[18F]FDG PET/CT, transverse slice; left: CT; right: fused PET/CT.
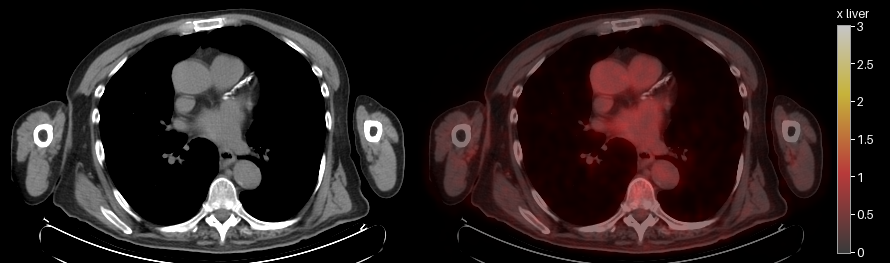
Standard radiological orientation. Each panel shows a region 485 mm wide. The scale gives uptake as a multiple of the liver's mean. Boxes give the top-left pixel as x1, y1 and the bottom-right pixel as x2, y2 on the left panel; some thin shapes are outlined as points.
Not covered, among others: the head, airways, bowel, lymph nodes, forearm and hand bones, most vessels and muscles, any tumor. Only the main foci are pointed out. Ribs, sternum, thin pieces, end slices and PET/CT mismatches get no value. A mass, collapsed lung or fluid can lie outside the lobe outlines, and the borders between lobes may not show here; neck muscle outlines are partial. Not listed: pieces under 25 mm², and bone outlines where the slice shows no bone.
Thoracic level.
| Structure | Location | Uptake |
|---|---|---|
| left lower lobe | x1=240 y1=140 x2=320 y2=221 | mean uptake 0.2 times the liver's |
| right lower lobe | x1=105 y1=137 x2=218 y2=223 | mean uptake 0.2 times the liver's |
| right middle lobe | x1=99 y1=91 x2=178 y2=146 | mean uptake 0.2 times the liver's |
| left upper lobe | x1=203 y1=26 x2=325 y2=155 | mean uptake 0.1 times the liver's |
| right upper lobe | x1=103 y1=33 x2=205 y2=98 | mean uptake 0.1 times the liver's |
| left atrium | x1=197 y1=104 x2=240 y2=142 | mean uptake 0.7 times the liver's |
| aorta | x1=172 y1=59 x2=211 y2=94 and x1=234 y1=159 x2=261 y2=189 | mean uptake 0.7 times the liver's |
| pulmonary artery | x1=210 y1=57 x2=242 y2=87 | mean uptake 0.7 times the liver's |
| left deep back muscles | x1=228 y1=226 x2=258 y2=241 | mean uptake 0.3 times the liver's |
| right deep back muscles | x1=192 y1=227 x2=217 y2=241 | mean uptake 0.2 times the liver's |
| left humerus | x1=364 y1=120 x2=381 y2=141 | mean uptake 0.2 times the liver's |
| right humerus | x1=34 y1=124 x2=52 y2=146 | mean uptake 0.1 times the liver's |
| right scapula | outline 101,207 111,211 131,231 127,233 113,223 103,213 | - |
| sternum | x1=192 y1=18 x2=221 y2=30 | - |
| vertebrae (parts of two levels) | x1=207 y1=178 x2=238 y2=210 and x1=208 y1=215 x2=239 y2=226 and x1=206 y1=218 x2=235 y2=239 | mean uptake 0.7 times the liver's |
| right ribs | x1=109 y1=59 x2=125 y2=76 and x1=95 y1=86 x2=103 y2=98 and x1=93 y1=109 x2=99 y2=123 and x1=96 y1=141 x2=104 y2=165 and x1=114 y1=191 x2=139 y2=220 and outline 206,204 207,213 192,227 183,231 161,230 165,227 172,227 190,221 202,211 | - |
| left ribs | x1=287 y1=41 x2=305 y2=54 and x1=312 y1=67 x2=321 y2=76 and x1=321 y1=84 x2=328 y2=97 and x1=325 y1=113 x2=330 y2=129 and x1=316 y1=157 x2=324 y2=189 and outline 237,207 261,222 295,221 283,227 258,228 241,217 236,212 | - |